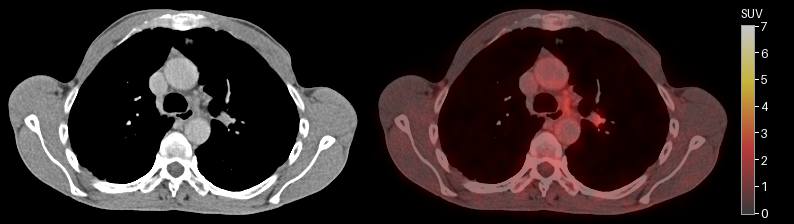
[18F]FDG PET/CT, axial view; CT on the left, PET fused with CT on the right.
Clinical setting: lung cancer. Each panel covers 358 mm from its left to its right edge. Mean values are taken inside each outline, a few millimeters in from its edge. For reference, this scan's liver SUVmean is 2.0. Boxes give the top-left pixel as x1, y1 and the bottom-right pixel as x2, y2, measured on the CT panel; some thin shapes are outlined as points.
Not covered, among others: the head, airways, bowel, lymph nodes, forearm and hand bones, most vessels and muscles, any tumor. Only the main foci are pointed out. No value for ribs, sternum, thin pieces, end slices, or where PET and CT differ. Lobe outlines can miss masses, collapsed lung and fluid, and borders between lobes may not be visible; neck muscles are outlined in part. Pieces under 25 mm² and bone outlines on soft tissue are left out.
Chest.
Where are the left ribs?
At x1=288 y1=86 x2=303 y2=109 and x1=299 y1=120 x2=307 y2=137 and x1=290 y1=143 x2=300 y2=163 and outline 194,158 198,171 207,181 230,192 241,192 268,178 275,179 250,197 217,194 193,173 191,163.
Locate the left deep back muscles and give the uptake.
At x1=177 y1=186 x2=204 y2=203; SUVmean about 0.9.
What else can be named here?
Right scapula: outline 29,115 36,117 44,145 50,155 66,170 73,185 83,194 71,191 64,171 49,157 39,136 26,124 25,118
Right upper lobe: x1=68 y1=29 x2=178 y2=182; SUVmean about 0.4, well below the liver
Right deep back muscles: x1=144 y1=184 x2=169 y2=202; SUVmean about 0.9
Sternum: x1=167 y1=14 x2=200 y2=29
Left scapula: outline 327,135 331,136 331,144 318,153 310,167 299,178 289,183 281,191 278,201 271,201 287,182 298,176 309,165 318,150 320,141
Left upper lobe: x1=174 y1=29 x2=298 y2=163; SUVmean about 0.4, well below the liver
Aorta: x1=165 y1=57 x2=199 y2=89 and x1=185 y1=118 x2=210 y2=143; SUVmean about 1.4, below the liver
Right ribs: x1=117 y1=35 x2=127 y2=45 and x1=65 y1=90 x2=76 y2=111 and x1=60 y1=126 x2=67 y2=143 and x1=67 y1=150 x2=78 y2=171 and outline 157,157 160,167 139,188 103,191 96,186 97,183 132,183 152,168
Vertebrae (parts of two levels): x1=159 y1=134 x2=190 y2=154 and outline 173,158 189,161 190,174 206,187 206,193 200,194 187,179 173,182 169,177 162,177 149,191 140,189 151,178 160,176 164,160 and x1=168 y1=183 x2=178 y2=196
Left lower lobe: x1=196 y1=140 x2=280 y2=189; SUVmean about 0.5, well below the liver